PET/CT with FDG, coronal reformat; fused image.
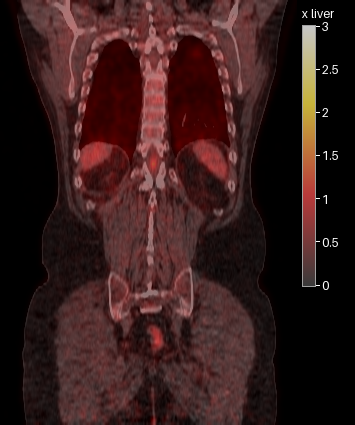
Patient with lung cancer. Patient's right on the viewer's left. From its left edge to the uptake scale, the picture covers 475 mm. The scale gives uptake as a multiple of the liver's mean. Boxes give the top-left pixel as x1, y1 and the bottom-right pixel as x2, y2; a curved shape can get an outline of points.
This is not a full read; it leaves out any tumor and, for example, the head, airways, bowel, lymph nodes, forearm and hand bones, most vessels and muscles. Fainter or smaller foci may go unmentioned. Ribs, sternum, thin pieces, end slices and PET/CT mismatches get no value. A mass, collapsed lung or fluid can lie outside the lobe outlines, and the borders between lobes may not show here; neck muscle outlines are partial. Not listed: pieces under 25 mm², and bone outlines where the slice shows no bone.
The plane lies in the back part of the trunk.
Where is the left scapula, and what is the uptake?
Outline 235,0 239,0 239,2 237,3 237,15 231,30 235,37 240,66 240,93 238,93 239,66 233,37 225,27 217,27 214,24 214,22 227,21; mean uptake 0.4 times the liver's.
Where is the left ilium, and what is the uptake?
At x1=174 y1=266 x2=192 y2=315; mean uptake 0.4 times the liver's.
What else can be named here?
Right gluteus maximus: x1=58 y1=281 x2=139 y2=424; mean uptake 0.3 times the liver's
Right upper lobe: x1=96 y1=41 x2=138 y2=80; mean uptake 0.4 times the liver's
Right ilium: x1=108 y1=272 x2=127 y2=318; mean uptake 0.4 times the liver's
Right deep back muscles: x1=105 y1=194 x2=147 y2=293 and x1=127 y1=0 x2=147 y2=40; mean uptake 0.3 times the liver's
Left gluteus maximus: x1=164 y1=281 x2=251 y2=424; mean uptake 0.3 times the liver's
Left gluteus medius: x1=198 y1=275 x2=203 y2=280
Right lower lobe: x1=80 y1=69 x2=140 y2=158; mean uptake 0.5 times the liver's
Left deep back muscles: x1=154 y1=191 x2=194 y2=290 and x1=154 y1=0 x2=174 y2=36; mean uptake 0.3 times the liver's
Right ribs: outline 125,28 128,28 126,36 113,36 112,40 105,40 104,43 98,43 97,46 94,46 93,49 91,49 92,44 94,41 98,41 99,37 105,37 106,34 113,34 114,31 124,31 and x1=129 y1=44 x2=136 y2=49 and x1=87 y1=53 x2=96 y2=65 and x1=140 y1=56 x2=145 y2=68 and x1=83 y1=72 x2=91 y2=80 and x1=81 y1=87 x2=88 y2=96 and x1=78 y1=103 x2=84 y2=115 and x1=75 y1=125 x2=80 y2=136 and x1=138 y1=144 x2=140 y2=149 and x1=74 y1=150 x2=79 y2=161 and x1=132 y1=166 x2=137 y2=174 and x1=75 y1=175 x2=80 y2=186 and x1=86 y1=200 x2=93 y2=208
Spleen: x1=193 y1=144 x2=226 y2=180; mean uptake 0.8 times the liver's
Vertebrae (parts of 16 levels): x1=146 y1=3 x2=150 y2=8 and x1=149 y1=16 x2=152 y2=21 and x1=148 y1=25 x2=155 y2=36 and x1=167 y1=28 x2=172 y2=36 and x1=132 y1=31 x2=137 y2=36 and x1=146 y1=37 x2=162 y2=46 and x1=138 y1=44 x2=150 y2=52 and x1=157 y1=44 x2=169 y2=52 and x1=143 y1=62 x2=164 y2=77 and x1=144 y1=78 x2=164 y2=93 and x1=143 y1=94 x2=164 y2=108 and x1=142 y1=109 x2=164 y2=124 and x1=141 y1=125 x2=164 y2=140 and x1=154 y1=141 x2=162 y2=155 and x1=141 y1=144 x2=150 y2=155 and x1=140 y1=162 x2=151 y2=190 and x1=157 y1=162 x2=165 y2=186 and x1=139 y1=181 x2=144 y2=190 and x1=148 y1=191 x2=156 y2=205 and x1=148 y1=212 x2=152 y2=230 and x1=146 y1=234 x2=153 y2=249 and x1=148 y1=256 x2=152 y2=265; mean uptake 0.7 times the liver's
Left ribs: outline 178,28 189,28 190,31 197,31 198,34 213,34 216,43 211,43 210,40 203,40 202,36 195,36 194,33 180,33 and x1=170 y1=41 x2=176 y2=49 and x1=212 y1=50 x2=222 y2=58 and x1=162 y1=56 x2=168 y2=68 and x1=219 y1=69 x2=227 y2=77 and x1=222 y1=84 x2=229 y2=96 and x1=225 y1=103 x2=232 y2=115 and x1=228 y1=125 x2=235 y2=136 and x1=164 y1=141 x2=168 y2=149 and x1=230 y1=153 x2=235 y2=165 and x1=170 y1=172 x2=176 y2=180 and x1=229 y1=181 x2=234 y2=193 and x1=216 y1=209 x2=222 y2=215
Sacrum: outline 148,284 150,284 151,291 158,291 159,294 161,291 171,291 172,296 176,300 180,300 182,315 162,296 154,296 153,293 149,293 148,296 141,296 140,299 136,299 129,306 127,315 119,318 121,306 125,300 131,297 132,294 145,294 148,290 and x1=140 y1=303 x2=161 y2=311; mean uptake 0.4 times the liver's
Right scapula: outline 48,0 68,0 68,8 77,27 95,28 92,33 78,34 71,53 74,96 69,96 69,81 71,80 69,53 74,34 59,6 50,5; mean uptake 0.5 times the liver's
Left lower lobe: x1=168 y1=50 x2=223 y2=152 and x1=224 y1=134 x2=225 y2=140; mean uptake 0.4 times the liver's
Left upper lobe: x1=177 y1=37 x2=210 y2=55
Liver: x1=80 y1=144 x2=112 y2=171; here 0.9 times the whole liver's mean